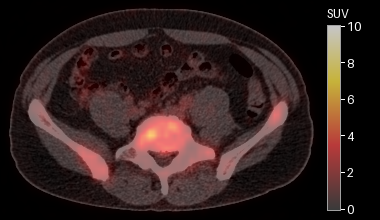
[18F]FDG PET/CT, transverse slice; fused image.
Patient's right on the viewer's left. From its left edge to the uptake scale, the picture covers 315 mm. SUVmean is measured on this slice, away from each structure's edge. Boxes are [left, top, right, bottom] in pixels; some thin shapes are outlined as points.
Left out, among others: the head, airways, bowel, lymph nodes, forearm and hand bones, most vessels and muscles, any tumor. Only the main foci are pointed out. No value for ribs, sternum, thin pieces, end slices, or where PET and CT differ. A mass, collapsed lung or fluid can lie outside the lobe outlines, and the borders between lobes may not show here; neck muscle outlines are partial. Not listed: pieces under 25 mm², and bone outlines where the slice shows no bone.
Level of the iliac crests.
Left iliac artery: [180, 94, 192, 108]. The right iliac artery is at [125, 97, 133, 104]. The left iliac vein is at [163, 105, 185, 118]. Right iliac vein: [130, 106, 141, 119]. The left deep back muscles are at [171, 171, 219, 202], SUVmean 0.6. Right deep back muscles [110, 168, 159, 202]: SUVmean 0.5. Left gluteus medius [237, 130, 281, 170]: SUVmean 0.4. The right gluteus medius is at outline 37,130 44,131 72,150 87,165 89,172 74,172 57,161 40,144, SUVmean 0.5. The left psoas is at [188, 88, 230, 139], SUVmean 0.5. Left iliacus at [230, 128, 256, 147]. The right psoas is at [90, 91, 129, 135], SUVmean 0.5. Right iliacus [56, 120, 102, 150]: SUVmean 0.7. The left ilium is at outline 280,101 288,105 288,115 283,123 247,150 234,165 231,175 220,180 217,168 221,156 249,141 267,123, SUVmean 1.6. Right ilium outline 34,98 41,101 50,120 69,139 102,159 107,167 105,180 95,178 83,157 71,147 32,123 28,107: SUVmean 1.8. The vertebra is at [115, 116, 213, 193], SUVmean 3.1.